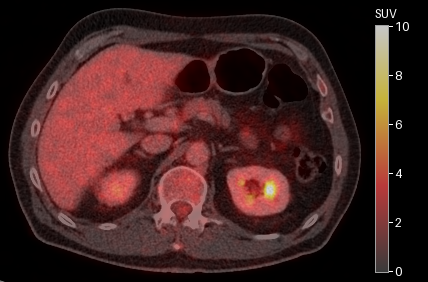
[18F]FDG PET/CT, axial slice; fused image.
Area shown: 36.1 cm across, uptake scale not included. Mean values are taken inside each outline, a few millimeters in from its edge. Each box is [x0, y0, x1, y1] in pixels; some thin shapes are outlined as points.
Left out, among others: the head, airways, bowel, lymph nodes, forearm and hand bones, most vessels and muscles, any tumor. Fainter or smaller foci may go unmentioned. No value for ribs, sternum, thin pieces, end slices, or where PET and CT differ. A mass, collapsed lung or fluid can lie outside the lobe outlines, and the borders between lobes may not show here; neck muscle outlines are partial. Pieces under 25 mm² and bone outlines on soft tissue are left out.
Abdomen.
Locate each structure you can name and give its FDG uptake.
Left adrenal: [219, 144, 238, 151]. Right adrenal at [135, 151, 152, 159]. The left kidney is at [227, 166, 288, 216], mean SUV 3.7, above the liver. Right kidney [101, 171, 135, 203]: mean SUV 3.8, above the liver. Liver [38, 44, 194, 210]: mean SUV 2.8. Pancreas, [184, 97, 234, 131], mean SUV 1.8, below the liver. Stomach with its contents [175, 46, 269, 94]: mean SUV 0.5, well below the liver. Aorta, [185, 143, 209, 165], mean SUV 2.4, similar to the liver. The IVC is at [141, 135, 169, 153], mean SUV 2.1, below the liver. Portal or splenic vein [144, 117, 177, 131] and [198, 114, 215, 125]: mean SUV 1.9, below the liver. Left paraspinal muscles, [187, 226, 260, 257], mean SUV 0.7. Right paraspinal muscles, [88, 223, 171, 253], mean SUV 0.7. Vertebrae (parts of two levels), [155, 166, 206, 231] and [165, 220, 175, 225] and [184, 220, 194, 228], mean SUV 2.6. The right ribs are at [47, 83, 57, 97] and [32, 121, 38, 136] and [30, 169, 41, 190] and [59, 214, 75, 227] and [101, 223, 115, 230]. Left ribs: [318, 75, 326, 96] and [322, 109, 332, 122] and [335, 157, 340, 174] and [302, 215, 317, 228] and [253, 234, 277, 239].
On PET there is increased uptake at [237, 178, 244, 186], [245, 193, 255, 205] and [261, 178, 277, 201], in or next to the left kidney (highest among them: peak above the display maximum of SUV 10). Increased uptake in or close to the right kidney lies at [114, 186, 119, 194]; SUV up to 4.4 here.